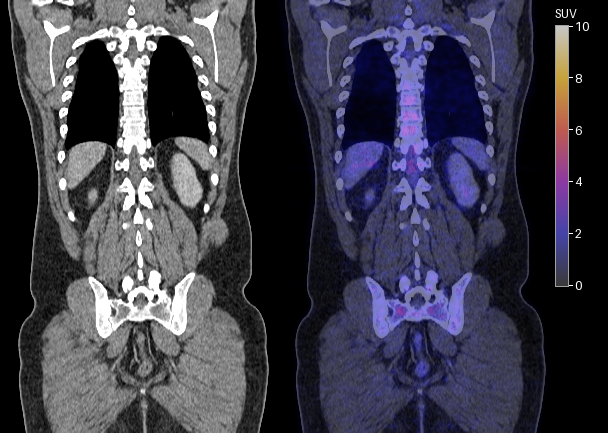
PET/CT with FDG, coronal view; left: CT; right: fused PET/CT.
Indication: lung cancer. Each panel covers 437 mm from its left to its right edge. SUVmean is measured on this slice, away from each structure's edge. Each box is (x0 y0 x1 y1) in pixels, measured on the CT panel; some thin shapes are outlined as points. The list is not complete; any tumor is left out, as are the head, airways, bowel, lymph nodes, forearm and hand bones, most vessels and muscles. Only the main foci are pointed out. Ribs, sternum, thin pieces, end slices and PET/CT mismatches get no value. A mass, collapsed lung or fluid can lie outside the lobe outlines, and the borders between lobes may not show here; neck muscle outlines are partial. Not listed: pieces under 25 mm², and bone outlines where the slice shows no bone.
The plane lies in the back part of the trunk.
Anatomy and uptake:
Left kidney: (171 154 202 207); SUVmean 1.8, similar to the liver
Right kidney: (87 187 97 207)
Liver: (65 142 106 188); SUVmean 2.0
Left lower lobe: (148 37 208 145); SUVmean 0.9, below the liver
Right lower lobe: (65 64 117 147); SUVmean 0.5, well below the liver
Left upper lobe: (158 36 170 42)
Right upper lobe: (76 39 112 70); SUVmean 1.0, below the liver
Spleen: (174 137 210 171); SUVmean 1.7, similar to the liver
Left deep back muscles: (142 201 181 280) and (135 0 153 25); SUVmean 0.8
Right deep back muscles: (99 210 135 286) and (108 0 127 27); SUVmean 0.8
Left gluteus maximus: (155 309 243 432); SUVmean 0.6
Right gluteus maximus: (43 311 126 432); SUVmean 0.6
Left gluteus medius: (187 274 213 325); SUVmean 0.6
Right gluteus medius: (67 277 93 331); SUVmean 0.7
Left ilium: (171 272 194 335); SUVmean 2.1
Right ilium: (88 276 111 336); SUVmean 2.0
Sacrum: (108 285 171 329); SUVmean 2.3
Right clavicle: (58 0 72 5)
Left scapula: outline 214,9 217,9 217,14 216,15 216,18 215,19 215,21 212,26 212,36 213,37 213,42 214,43 214,46 215,47 215,53 216,54 216,59 217,60 217,80 214,80 214,64 215,63 215,58 214,57 214,47 213,46 213,39 206,25 202,25 201,23 196,23 196,22 194,21 194,19 205,19 206,17 207,17 208,15 209,15 210,13 211,13 212,11 214,10; SUVmean 0.8
Right scapula: outline 44,21 50,21 56,28 68,26 64,33 55,36 52,41 50,59 53,85 49,59 51,39 44,29 and (32 0 51 5); SUVmean 0.9
Vertebrae (parts of 16 levels): (128 6 134 14) and (126 19 137 27) and (110 24 153 40) and (119 39 127 50) and (138 41 143 50) and (121 58 142 74) and (122 75 142 87) and (122 88 134 89) and (122 90 143 104) and (122 107 144 121) and (122 124 145 138) and (124 139 145 155) and (140 157 146 170) and (122 159 128 170) and (138 178 153 203) and (118 180 133 205) and (122 195 128 209) and (145 195 151 207) and (134 208 142 222) and (146 219 149 224) and (148 221 151 230) and (122 223 126 228) and (136 231 140 245) and (138 251 141 267) and (138 270 142 278) and (148 270 158 286) and (126 276 132 290); SUVmean 2.4
Right ribs: (91 30 109 38) and (72 37 87 48) and (107 41 116 50) and (114 54 121 65) and (65 58 74 66) and (118 69 121 78) and (63 77 71 85) and (62 92 70 100) and (58 109 66 117) and (60 126 65 138) and (117 139 121 147) and (58 152 64 162) and (115 161 121 170) and (58 180 64 188) and (68 212 73 220)
Left ribs: (154 26 165 35) and (180 37 193 46) and (146 41 155 50) and (141 54 148 65) and (193 56 202 66) and (141 69 145 78) and (199 75 207 85) and (201 92 210 100) and (206 105 214 115) and (209 122 214 134) and (146 139 150 147) and (210 146 215 156) and (147 157 153 168) and (211 174 217 185) and (204 204 209 213)